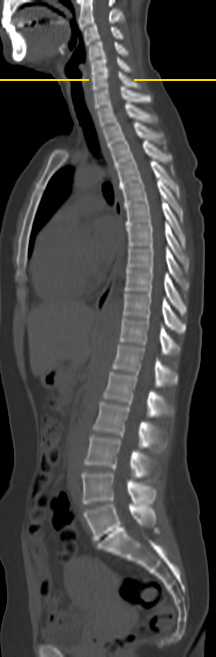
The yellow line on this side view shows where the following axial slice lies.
The line crosses the C6 vertebral body.
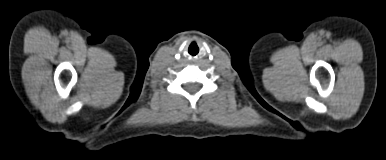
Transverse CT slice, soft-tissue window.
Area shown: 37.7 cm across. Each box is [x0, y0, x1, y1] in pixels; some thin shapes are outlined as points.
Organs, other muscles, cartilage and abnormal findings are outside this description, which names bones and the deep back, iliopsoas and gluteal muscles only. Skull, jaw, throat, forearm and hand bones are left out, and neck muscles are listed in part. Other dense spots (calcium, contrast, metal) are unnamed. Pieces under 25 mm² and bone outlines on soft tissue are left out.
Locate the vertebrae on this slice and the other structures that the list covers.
[{"structure": "C6 vertebra", "location": "[164, 66, 218, 106]"}, {"structure": "left humerus", "location": "[310, 60, 334, 98]"}, {"structure": "right humerus", "location": "[54, 62, 76, 99]"}, {"structure": "left scapula", "location": "[306, 97, 326, 113]"}, {"structure": "right scapula", "location": "[65, 102, 81, 114]"}, {"structure": "left deep back muscles (part)", "location": "[201, 97, 220, 116]"}, {"structure": "right deep back muscles (part)", "location": "[164, 98, 184, 114]"}]